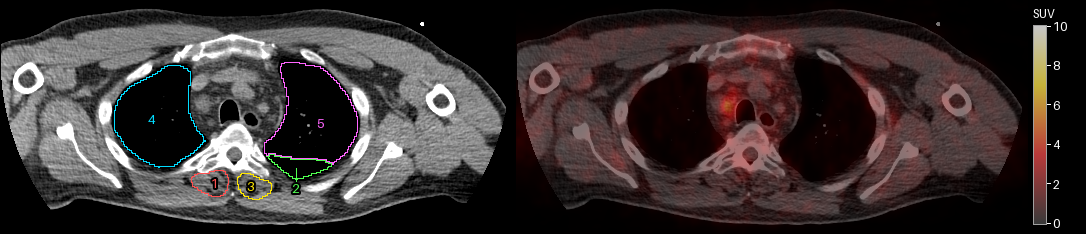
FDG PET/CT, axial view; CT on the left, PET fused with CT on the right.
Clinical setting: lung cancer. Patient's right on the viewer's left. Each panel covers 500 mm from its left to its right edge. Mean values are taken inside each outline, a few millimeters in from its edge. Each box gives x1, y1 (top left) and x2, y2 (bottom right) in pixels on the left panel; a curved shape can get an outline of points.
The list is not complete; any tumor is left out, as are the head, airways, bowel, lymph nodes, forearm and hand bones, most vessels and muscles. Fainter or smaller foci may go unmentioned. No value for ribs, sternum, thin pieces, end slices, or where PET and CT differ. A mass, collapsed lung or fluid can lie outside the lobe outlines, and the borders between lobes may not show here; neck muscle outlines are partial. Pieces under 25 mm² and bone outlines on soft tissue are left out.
Thoracic level.
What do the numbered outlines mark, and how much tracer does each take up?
1: right deep back muscles, SUVmean 0.7
2: left lower lobe
3: left deep back muscles, SUVmean 0.6
4: right upper lobe, SUVmean 0.3
5: left upper lobe, SUVmean 0.3
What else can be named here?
Left humerus: x1=426 y1=84 x2=455 y2=115; SUVmean 0.9
Right humerus: x1=13 y1=62 x2=43 y2=93; SUVmean 0.9
Left scapula: outline 391,142 400,148 400,155 385,159 370,180 346,198 345,194 349,190 368,178
Right scapula: outline 67,123 72,128 75,142 82,155 98,169 113,175 119,186 89,165 78,154 71,141 59,137 58,127
Sternum: x1=200 y1=34 x2=265 y2=57
Vertebrae (parts of two levels): x1=217 y1=123 x2=248 y2=144 and outline 248,136 251,139 250,156 267,170 267,176 243,167 232,169 225,164 208,172 198,170 206,160 218,155 220,147 245,143; SUVmean 0.8
Right ribs: x1=127 y1=63 x2=151 y2=81 and x1=100 y1=103 x2=111 y2=124 and x1=106 y1=139 x2=133 y2=169 and outline 213,140 216,144 214,154 206,158 197,168 181,170 184,163 204,151
Left ribs: x1=301 y1=50 x2=323 y2=64 and x1=352 y1=90 x2=367 y2=115 and x1=352 y1=136 x2=368 y2=162 and x1=253 y1=146 x2=265 y2=162 and x1=309 y1=182 x2=333 y2=189
There is a focus of increased uptake in the chest, right of the midline (peak SUV 5.1 in this picture), at x1=204 y1=88 x2=221 y2=119.